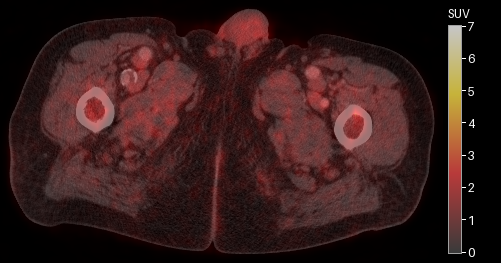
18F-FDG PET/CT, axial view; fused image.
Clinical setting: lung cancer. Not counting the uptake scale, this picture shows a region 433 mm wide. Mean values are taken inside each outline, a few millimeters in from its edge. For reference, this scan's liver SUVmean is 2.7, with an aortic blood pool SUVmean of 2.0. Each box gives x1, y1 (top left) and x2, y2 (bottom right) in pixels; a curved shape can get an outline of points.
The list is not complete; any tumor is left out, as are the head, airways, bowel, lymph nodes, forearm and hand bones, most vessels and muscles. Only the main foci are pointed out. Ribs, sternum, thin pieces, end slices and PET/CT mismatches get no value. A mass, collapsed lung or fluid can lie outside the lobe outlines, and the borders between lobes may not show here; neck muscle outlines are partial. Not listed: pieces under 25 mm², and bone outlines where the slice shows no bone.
Level of the upper thighs, below the pelvic bones.
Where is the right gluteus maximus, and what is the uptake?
At x1=56 y1=158 x2=143 y2=211; SUVmean 0.7.
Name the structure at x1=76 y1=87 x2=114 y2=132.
Right femur, SUVmean 1.6.
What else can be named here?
Left femur: x1=334 y1=104 x2=371 y2=149; SUVmean 1.5
Left gluteus maximus: x1=287 y1=172 x2=375 y2=225; SUVmean 0.6